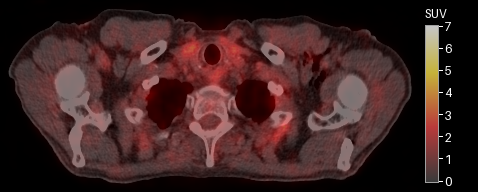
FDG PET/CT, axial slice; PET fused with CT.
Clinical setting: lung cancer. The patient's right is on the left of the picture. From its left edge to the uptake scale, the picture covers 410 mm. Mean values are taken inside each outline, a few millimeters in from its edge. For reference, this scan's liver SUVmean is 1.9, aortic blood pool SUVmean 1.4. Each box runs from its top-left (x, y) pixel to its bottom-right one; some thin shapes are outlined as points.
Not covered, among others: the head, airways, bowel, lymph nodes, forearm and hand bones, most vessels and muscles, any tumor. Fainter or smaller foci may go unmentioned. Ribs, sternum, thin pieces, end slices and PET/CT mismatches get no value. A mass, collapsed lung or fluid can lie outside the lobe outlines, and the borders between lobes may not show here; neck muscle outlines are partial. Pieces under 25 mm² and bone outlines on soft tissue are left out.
Lower neck and top of the chest.
| Structure | Location | Uptake |
|---|---|---|
| left upper lobe | (237, 81) to (273, 119) | SUVmean 0.8, below the liver |
| right upper lobe | (148, 80) to (190, 127) | SUVmean 0.7, well below the liver |
| left thyroid lobe | (217, 43) to (231, 56) | - |
| right thyroid lobe | (192, 49) to (200, 68) | - |
| left deep back muscles | (217, 135) to (248, 160) | SUVmean 0.9 |
| right deep back muscles | (169, 132) to (204, 160) | SUVmean 0.9 |
| left clavicle | (261, 42) to (284, 65) | SUVmean 0.6 |
| right clavicle | (140, 40) to (166, 65) | SUVmean 0.7 |
| left humerus | (335, 74) to (367, 110) | SUVmean 0.3 |
| right humerus | (54, 64) to (87, 100) | SUVmean 0.4 |
| left scapula | (308, 100) to (361, 130) and (338, 137) to (353, 170) | SUVmean 0.4 |
| right scapula | outline (84, 92) (88, 92) (89, 108) (109, 114) (110, 121) (103, 131) (93, 125) (84, 128) (80, 139) (84, 163) (76, 166) (69, 142) (74, 119) (62, 109) (59, 101) (76, 98) | SUVmean 0.6 |
| vertebrae (parts of two levels) | (196, 86) to (228, 96) and outline (197, 95) (221, 100) (228, 120) (233, 123) (216, 138) (212, 165) (206, 165) (205, 141) (189, 125) (198, 123) (205, 131) (212, 131) (222, 118) (215, 113) (206, 113) (196, 119) | SUVmean 1.2 |
| right ribs | (143, 77) to (158, 90) and (187, 98) to (192, 106) and (125, 109) to (144, 122) | - |
| left ribs | (268, 83) to (282, 94) and (228, 98) to (235, 108) and (269, 112) to (292, 125) | - |
A focus of increased uptake lies in the lower neck or upper chest, right of the midline, next to the right thyroid lobe, at (184, 44) to (196, 53); peak SUV 3.2 in this picture. Focal uptake in the lower neck or upper chest, left of the midline, next to the left thyroid lobe, at (231, 46) to (236, 53): peak SUV 2.8 in this picture. There is a focus of increased uptake in the lower neck or upper chest, near the midline (peak SUV 2.7 in this picture), at (214, 71) to (220, 76).